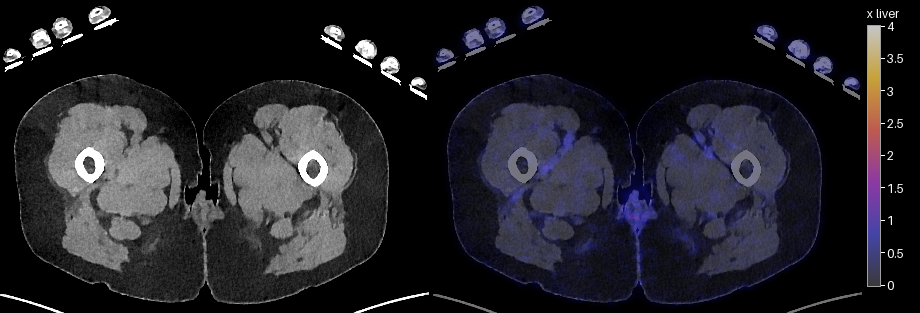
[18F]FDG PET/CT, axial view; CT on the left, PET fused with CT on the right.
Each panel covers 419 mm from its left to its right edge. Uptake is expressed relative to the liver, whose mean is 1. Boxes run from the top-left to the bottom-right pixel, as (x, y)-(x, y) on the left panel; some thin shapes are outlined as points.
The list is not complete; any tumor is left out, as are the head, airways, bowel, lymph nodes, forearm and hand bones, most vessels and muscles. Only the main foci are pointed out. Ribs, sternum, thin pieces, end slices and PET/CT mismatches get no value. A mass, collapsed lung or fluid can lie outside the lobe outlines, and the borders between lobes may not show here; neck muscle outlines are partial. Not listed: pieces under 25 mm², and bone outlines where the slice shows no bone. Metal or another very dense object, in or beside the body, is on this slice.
Upper thighs.
Structures:
- Left gluteus maximus: (276, 206)-(343, 271); mean uptake 0.2 times the liver's
- Right gluteus maximus: (67, 206)-(124, 263); mean uptake 0.2 times the liver's
- Left femur: (298, 149)-(328, 187); mean uptake 0.2 times the liver's
- Right femur: (74, 146)-(104, 182); mean uptake 0.1 times the liver's